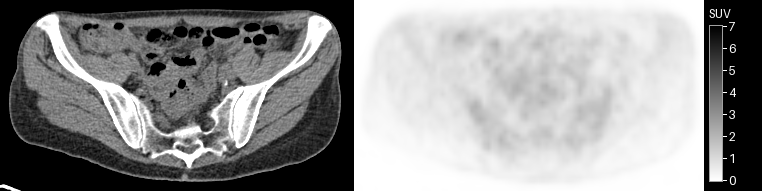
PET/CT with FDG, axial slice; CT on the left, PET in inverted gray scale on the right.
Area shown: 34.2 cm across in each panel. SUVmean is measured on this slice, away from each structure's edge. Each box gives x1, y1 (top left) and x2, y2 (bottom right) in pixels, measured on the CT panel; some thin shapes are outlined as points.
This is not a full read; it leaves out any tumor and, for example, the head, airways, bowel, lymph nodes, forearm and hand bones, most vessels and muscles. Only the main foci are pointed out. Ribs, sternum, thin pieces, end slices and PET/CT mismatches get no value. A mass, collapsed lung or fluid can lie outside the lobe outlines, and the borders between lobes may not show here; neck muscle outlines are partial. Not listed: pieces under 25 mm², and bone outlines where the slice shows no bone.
Pelvic level.
Outlined structures:
Right iliac artery: x1=128 y1=53 x2=135 y2=59
Left iliac vein: x1=225 y1=68 x2=235 y2=79
Right iliac vein: x1=133 y1=60 x2=141 y2=72
Left deep back muscles: x1=199 y1=156 x2=216 y2=166
Right deep back muscles: x1=157 y1=154 x2=182 y2=167
Left gluteus maximus: outline 300,106 305,108 304,115 293,127 258,149 242,153 263,128; SUVmean 0.5
Right gluteus maximus: outline 39,99 71,106 99,120 144,159 137,161 93,136 51,121 40,110; SUVmean 0.6
Left gluteus medius: outline 328,45 335,50 335,58 321,81 289,109 264,124 257,124 269,94 280,83 312,65; SUVmean 0.6
Right gluteus medius: outline 28,51 46,70 95,97 107,111 107,118 81,105 49,98 32,89 23,67 23,57; SUVmean 0.6
Right gluteus minimus: outline 40,34 47,40 55,58 87,85 65,78 43,61 37,45; SUVmean 0.6
Left iliopsoas: x1=231 y1=31 x2=305 y2=82; SUVmean 0.7
Right iliopsoas: x1=66 y1=40 x2=133 y2=82; SUVmean 0.9
Left ilium: outline 311,16 324,17 330,23 330,29 309,58 268,86 252,132 247,141 237,147 233,139 233,117 240,90 264,82 300,55; SUVmean 1.4
Right ilium: outline 48,14 58,17 59,35 71,58 83,70 121,86 130,96 141,128 138,146 129,146 125,141 97,88 72,73 57,58 48,33 37,24; SUVmean 1.3
Sacrum: outline 234,90 238,90 239,95 232,108 232,138 222,142 225,150 221,155 206,150 188,167 184,159 173,153 151,156 150,150 143,152 140,146 142,120 133,97 145,106 153,127 160,133 170,134 193,126 207,133 216,125 211,116 214,108; SUVmean 1.4